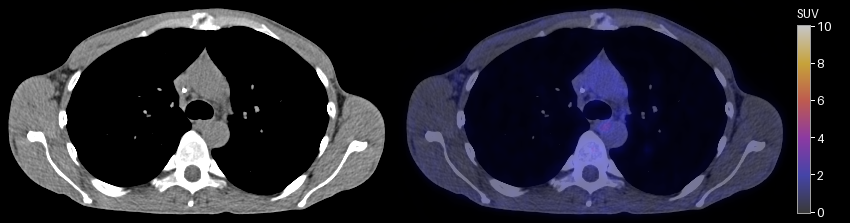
[18F]FDG PET/CT, transverse slice; left: CT; right: fused PET/CT.
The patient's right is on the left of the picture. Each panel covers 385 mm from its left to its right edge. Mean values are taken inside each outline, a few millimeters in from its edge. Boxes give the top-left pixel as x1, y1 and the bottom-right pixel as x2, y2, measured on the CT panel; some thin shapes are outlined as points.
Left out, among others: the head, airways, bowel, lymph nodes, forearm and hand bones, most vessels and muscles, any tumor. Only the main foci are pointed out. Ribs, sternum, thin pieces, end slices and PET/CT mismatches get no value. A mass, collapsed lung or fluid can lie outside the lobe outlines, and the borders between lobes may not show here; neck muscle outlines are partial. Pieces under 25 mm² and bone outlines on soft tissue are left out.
The slice passes through the chest.
[{"structure": "left lower lobe", "location": "x1=212 y1=138 x2=304 y2=194", "uptake": "SUVmean 0.4"}, {"structure": "right lower lobe", "location": "outline 179,138 167,162 150,179 130,185 108,182 164,152"}, {"structure": "left upper lobe", "location": "x1=206 y1=27 x2=327 y2=169", "uptake": "SUVmean 0.3"}, {"structure": "right upper lobe", "location": "x1=66 y1=29 x2=204 y2=182", "uptake": "SUVmean 0.4"}, {"structure": "aorta", "location": "x1=189 y1=61 x2=227 y2=99 and x1=203 y1=121 x2=230 y2=146", "uptake": "SUVmean 1.8"}, {"structure": "left deep back muscles", "location": "x1=197 y1=189 x2=231 y2=208", "uptake": "SUVmean 0.8"}, {"structure": "right deep back muscles", "location": "x1=149 y1=187 x2=187 y2=206", "uptake": "SUVmean 0.7"}, {"structure": "left scapula", "location": "outline 355,140 365,142 366,146 362,150 352,151 335,175 311,192 304,204 300,206 298,204 305,195 336,170 349,145"}, {"structure": "right scapula", "location": "outline 30,131 39,131 43,134 52,162 91,200 90,202 85,202 82,194 55,170 47,157 44,145 40,141 32,141 28,138"}, {"structure": "sternum", "location": "x1=191 y1=13 x2=218 y2=29"}, {"structure": "vertebra", "location": "outline 194,133 207,147 208,176 224,181 225,186 205,185 193,192 178,183 162,191 155,188 157,181 177,169 175,160 183,136", "uptake": "SUVmean 1.7"}, {"structure": "right ribs", "location": "x1=68 y1=72 x2=79 y2=89 and x1=60 y1=112 x2=67 y2=128 and x1=68 y1=144 x2=77 y2=165 and x1=163 y1=156 x2=174 y2=171 and x1=94 y1=180 x2=125 y2=196"}, {"structure": "left ribs", "location": "x1=259 y1=26 x2=278 y2=39 and x1=317 y1=69 x2=327 y2=86 and x1=328 y1=103 x2=335 y2=117 and x1=319 y1=136 x2=327 y2=156 and x1=210 y1=160 x2=224 y2=178 and x1=272 y1=177 x2=304 y2=200"}]